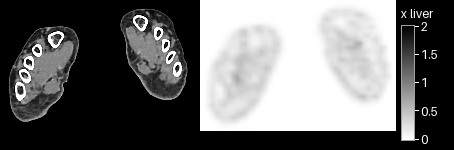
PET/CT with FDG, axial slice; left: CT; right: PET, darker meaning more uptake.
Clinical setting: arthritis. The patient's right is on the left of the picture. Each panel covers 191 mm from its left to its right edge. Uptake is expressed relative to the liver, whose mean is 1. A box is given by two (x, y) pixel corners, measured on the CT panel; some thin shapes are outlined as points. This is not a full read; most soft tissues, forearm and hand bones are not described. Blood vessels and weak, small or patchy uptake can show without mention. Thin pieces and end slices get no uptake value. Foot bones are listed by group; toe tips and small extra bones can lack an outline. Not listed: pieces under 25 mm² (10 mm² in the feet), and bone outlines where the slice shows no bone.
The slice passes through the ankles or feet.
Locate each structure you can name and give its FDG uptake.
The left metatarsals are at outline (156, 26) (162, 29) (162, 35) (169, 40) (176, 59) (181, 63) (179, 76) (174, 76) (173, 66) (168, 64) (167, 55) (163, 53) (160, 42) (154, 36) and (133, 14)-(147, 30), about 0.1 x liver. Right metatarsals outline (36, 43) (41, 43) (43, 50) (33, 63) (26, 93) (19, 101) (14, 88) (22, 63) and (47, 31)-(64, 47): about 0.2 x liver.